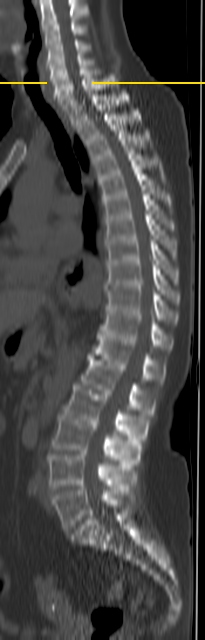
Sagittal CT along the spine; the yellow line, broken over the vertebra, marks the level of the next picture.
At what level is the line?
The line crosses the C6 vertebral body.
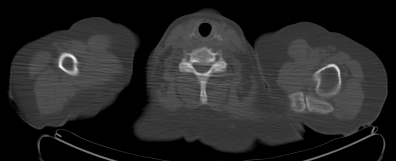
CT, axial slice, bone window.
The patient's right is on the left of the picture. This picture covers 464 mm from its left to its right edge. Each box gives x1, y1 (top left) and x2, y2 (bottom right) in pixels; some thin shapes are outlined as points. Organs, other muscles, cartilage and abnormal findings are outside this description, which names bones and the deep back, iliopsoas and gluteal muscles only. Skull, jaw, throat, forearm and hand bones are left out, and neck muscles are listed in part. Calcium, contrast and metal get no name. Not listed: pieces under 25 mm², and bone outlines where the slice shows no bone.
Anatomy:
C6 vertebra: x1=180 y1=47 x2=222 y2=71
Part of C7: x1=195 y1=72 x2=206 y2=103 and x1=216 y1=61 x2=226 y2=70
Left clavicle: x1=291 y1=93 x2=305 y2=110
Left humerus: x1=314 y1=63 x2=340 y2=97
Right humerus: x1=58 y1=52 x2=77 y2=75
Left scapula: x1=304 y1=91 x2=332 y2=112
Left deep back muscles (part): x1=209 y1=82 x2=225 y2=103
Right deep back muscles (part): x1=176 y1=78 x2=195 y2=101